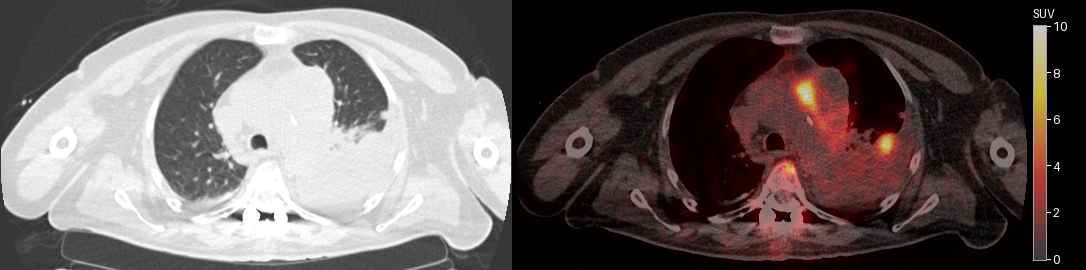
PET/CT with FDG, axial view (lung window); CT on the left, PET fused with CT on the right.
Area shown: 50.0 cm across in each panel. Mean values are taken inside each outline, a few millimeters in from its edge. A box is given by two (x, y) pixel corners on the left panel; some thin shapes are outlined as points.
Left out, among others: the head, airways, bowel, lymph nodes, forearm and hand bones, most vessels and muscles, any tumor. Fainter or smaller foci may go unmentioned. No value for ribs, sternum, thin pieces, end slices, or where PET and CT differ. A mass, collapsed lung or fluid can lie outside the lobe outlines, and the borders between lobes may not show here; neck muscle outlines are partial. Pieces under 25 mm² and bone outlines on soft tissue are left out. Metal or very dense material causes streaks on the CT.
The slice passes through the chest.
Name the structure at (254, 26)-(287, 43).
Sternum.
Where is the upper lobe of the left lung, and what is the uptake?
Outline (312, 40) (337, 40) (353, 49) (367, 63) (387, 96) (387, 109) (380, 110) (380, 117) (387, 125) (394, 123) (397, 139) (388, 127) (383, 128) (377, 123) (370, 126) (344, 123) (339, 98) (341, 88) (337, 84) (334, 94) (332, 82) (339, 65) (333, 60) (320, 67) (303, 63) (292, 51) (295, 46); mean SUV 0.3.
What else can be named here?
Aorta: outline (253, 84) (267, 90) (281, 114) (296, 117) (314, 130) (316, 171) (298, 176) (286, 167) (273, 127) (251, 113) (237, 98) (242, 86); mean SUV 1.3
Left ribs: (369, 59)-(396, 102) and (394, 153)-(404, 175) and (365, 194)-(382, 212) and (315, 216)-(330, 224)
Right humerus: (50, 126)-(76, 157); mean SUV 0.6
Left scapula: outline (416, 194) (421, 196) (421, 202) (417, 207) (399, 216) (382, 230) (376, 228) (378, 225) (393, 219)
Right paraspinal muscles: (221, 220)-(259, 238); mean SUV 1.0
Right ribs: (147, 99)-(157, 138) and (152, 169)-(160, 187) and outline (246, 191) (242, 204) (237, 208) (229, 208) (227, 215) (220, 216) (213, 221) (197, 221) (194, 219) (198, 216) (216, 213) (229, 206) (242, 197) and (167, 199)-(180, 210)
Left paraspinal muscles: (284, 229)-(305, 239)
Vertebra: (252, 162)-(284, 192); mean SUV 1.9 away from the focus
Right scapula: outline (119, 188) (124, 191) (144, 220) (154, 225) (161, 225) (164, 229) (155, 230) (140, 219) (133, 209) (122, 206) (115, 198)
Left humerus: (474, 136)-(497, 167); mean SUV 0.5
Upper lobe of the right lung: (154, 39)-(262, 208) and (240, 167)-(246, 173); mean SUV 0.4
Increased uptake in the chest, left of the midline, next to the aorta covers (274, 74)-(336, 151) (peak above the display maximum of SUV 10). Focal uptake in the chest, left of the midline, at (359, 132)-(382, 161): SUV up to 9.2 here. There is a focus of increased uptake at the edge of the spine (SUV up to 6.9 here), at (265, 160)-(280, 174). There is a focus of increased uptake in the chest, left of the midline (SUV up to 3.2 here), at (286, 213)-(292, 220). Uptake next to a vertebra can come from degenerative change or muscle, though infection, inflammation or a tumor can look alike.